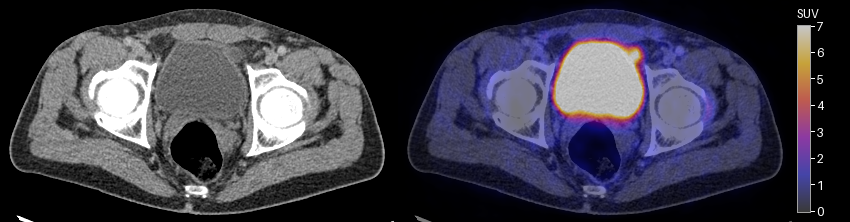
18F-FDG PET/CT, axial view; left: CT; right: fused PET/CT.
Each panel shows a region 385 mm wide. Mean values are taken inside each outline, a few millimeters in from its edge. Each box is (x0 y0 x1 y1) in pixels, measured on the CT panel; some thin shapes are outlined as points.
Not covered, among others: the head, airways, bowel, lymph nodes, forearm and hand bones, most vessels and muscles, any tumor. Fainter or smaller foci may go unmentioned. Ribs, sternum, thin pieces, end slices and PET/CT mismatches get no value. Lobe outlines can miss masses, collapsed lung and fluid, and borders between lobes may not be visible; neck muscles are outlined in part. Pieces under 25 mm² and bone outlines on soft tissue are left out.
Pelvis.
Urinary bladder, (156 42 245 116), peak above SUV 7, the top of the scale. The left external iliac or femoral artery is at (278 46 286 54). Right external iliac or femoral artery at (124 36 132 45). Left external iliac or femoral vein: (266 52 277 65). Right external iliac or femoral vein: (132 42 145 55). Left gluteus maximus outline 352,141 358,141 358,152 348,163 293,175 241,197 222,198 222,190 258,164 318,147 343,146: SUVmean 0.6. Right gluteus maximus, outline 39,129 64,138 117,144 138,156 157,173 168,184 169,192 156,194 94,163 44,157 33,146, SUVmean 0.5. Left gluteus medius, (323 99 355 145), SUVmean 0.7. Right gluteus medius (39 75 69 135): SUVmean 0.6. Left gluteus minimus, outline 330,87 337,87 338,90 334,114 317,134 312,135 310,130 326,105, SUVmean 0.6. Right gluteus minimus, (65 75 92 123), SUVmean 0.6. Left iliopsoas (278 52 320 78): SUVmean 0.7. The right iliopsoas is at (84 35 126 63), SUVmean 0.8. Left ilium and acetabulum, (247 66 303 155), SUVmean 0.7. The right ilium and acetabulum are at (92 61 157 148), SUVmean 0.5. Coccyx or lowest sacrum at (186 186 206 194). The left femur is at (259 87 304 127), SUVmean 0.4. Right femur (94 78 139 116): SUVmean 0.3.